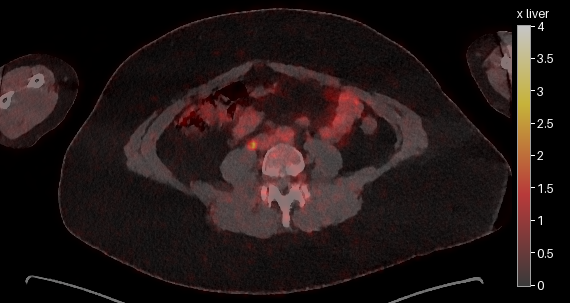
FDG PET/CT, transverse slice; PET fused with CT.
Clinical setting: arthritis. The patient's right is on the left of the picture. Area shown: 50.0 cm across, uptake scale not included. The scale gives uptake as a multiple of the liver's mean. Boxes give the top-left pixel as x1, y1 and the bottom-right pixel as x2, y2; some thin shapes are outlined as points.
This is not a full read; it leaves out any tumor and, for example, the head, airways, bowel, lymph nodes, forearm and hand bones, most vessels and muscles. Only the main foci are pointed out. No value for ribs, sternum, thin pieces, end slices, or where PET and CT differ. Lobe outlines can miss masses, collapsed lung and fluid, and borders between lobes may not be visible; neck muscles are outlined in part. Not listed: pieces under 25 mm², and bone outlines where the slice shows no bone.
Abdominal level.
| Structure | Location | Uptake |
|---|---|---|
| aorta | x1=279 y1=128 x2=292 y2=139 | - |
| inferior vena cava | x1=256 y1=136 x2=272 y2=147 | - |
| left deep back muscles | x1=294 y1=186 x2=357 y2=229 | mean uptake 0.2 times the liver's |
| right deep back muscles | x1=214 y1=197 x2=279 y2=236 | mean uptake 0.2 times the liver's |
| left psoas | x1=306 y1=140 x2=340 y2=177 | mean uptake 0.1 times the liver's |
| right psoas | x1=224 y1=146 x2=257 y2=185 | mean uptake 0.1 times the liver's |
| vertebrae (parts of two levels) | x1=262 y1=145 x2=304 y2=176 and outline 273,186 285,200 293,188 298,188 303,198 303,204 296,199 287,208 287,227 282,224 284,211 278,202 273,199 269,204 270,188 and x1=302 y1=186 x2=309 y2=196 and x1=261 y1=188 x2=266 y2=199 | mean uptake 0.6 times the liver's |